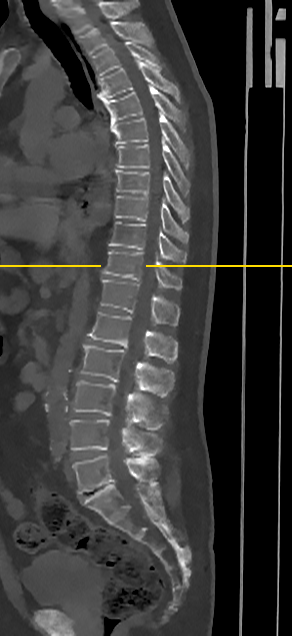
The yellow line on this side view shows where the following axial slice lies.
The line runs through the body of T11.
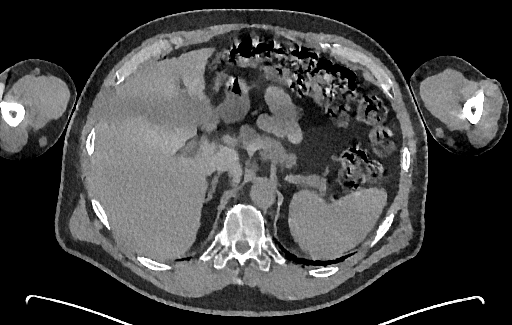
Axial CT, soft-tissue window.
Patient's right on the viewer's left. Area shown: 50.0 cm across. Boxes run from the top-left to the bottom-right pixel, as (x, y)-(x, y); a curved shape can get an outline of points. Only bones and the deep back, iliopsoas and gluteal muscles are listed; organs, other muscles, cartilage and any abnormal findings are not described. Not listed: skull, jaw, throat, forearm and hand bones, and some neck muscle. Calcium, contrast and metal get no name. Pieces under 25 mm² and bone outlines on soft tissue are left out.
On this slice:
T11 vertebra: (213, 204)-(269, 271)
Left 7th rib: (385, 82)-(393, 96)
Left 8th rib: (403, 148)-(408, 169)
Left 9th rib: (372, 214)-(393, 244)
Left 10th rib: (309, 267)-(337, 276)
Left 11th rib: (265, 239)-(285, 263)
Right 7th rib: (117, 73)-(123, 83)
Right 8th rib: (87, 130)-(94, 153)
Right 9th rib: (92, 199)-(108, 227)
Right 10th rib: (137, 258)-(169, 270)
Right 11th rib: (200, 236)-(221, 260)
Left humerus: (464, 90)-(484, 122)
Right humerus: (0, 101)-(23, 125)
Left deep back muscles: (246, 264)-(316, 295)
Right deep back muscles: (164, 262)-(236, 292)